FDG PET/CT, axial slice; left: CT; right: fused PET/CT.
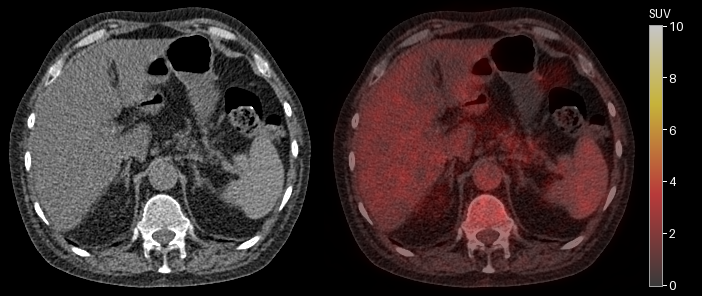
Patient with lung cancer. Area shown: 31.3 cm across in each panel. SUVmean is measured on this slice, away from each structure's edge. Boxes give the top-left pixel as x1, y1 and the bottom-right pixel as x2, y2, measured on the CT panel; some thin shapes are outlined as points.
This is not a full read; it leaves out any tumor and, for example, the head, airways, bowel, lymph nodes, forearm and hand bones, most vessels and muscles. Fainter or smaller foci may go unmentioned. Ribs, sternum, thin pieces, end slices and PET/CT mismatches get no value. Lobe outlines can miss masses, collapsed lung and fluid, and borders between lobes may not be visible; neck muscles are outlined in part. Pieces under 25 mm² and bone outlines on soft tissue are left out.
The slice passes through the abdomen.
Outlined structures:
Left adrenal gland: x1=189 y1=163 x2=208 y2=185
Right adrenal gland: x1=115 y1=160 x2=131 y2=190
Liver: x1=32 y1=38 x2=171 y2=230; SUVmean about 1.7
Pancreas: x1=180 y1=137 x2=196 y2=147
Spleen: x1=223 y1=138 x2=283 y2=217; SUVmean about 1.9
Stomach: x1=144 y1=34 x2=217 y2=125; SUVmean about 0.4
Aorta: x1=149 y1=161 x2=177 y2=190; SUVmean about 1.9
Inferior vena cava: x1=123 y1=148 x2=139 y2=159
Portal and splenic vein: x1=103 y1=125 x2=120 y2=134 and x1=221 y1=160 x2=234 y2=171
Left deep back muscles: x1=172 y1=248 x2=231 y2=273; SUVmean about 0.8
Right deep back muscles: x1=98 y1=251 x2=156 y2=271; SUVmean about 0.8
Vertebrae (parts of two levels): x1=138 y1=194 x2=188 y2=257 and x1=160 y1=262 x2=169 y2=271; SUVmean about 2.5
Right ribs: x1=47 y1=67 x2=57 y2=82 and x1=29 y1=114 x2=34 y2=127 and x1=26 y1=151 x2=29 y2=168 and x1=35 y1=202 x2=46 y2=222 and x1=72 y1=248 x2=88 y2=254
Left ribs: x1=260 y1=63 x2=266 y2=73 and x1=284 y1=101 x2=290 y2=114 and x1=292 y1=140 x2=297 y2=154 and x1=280 y1=186 x2=291 y2=208 and x1=238 y1=235 x2=259 y2=248